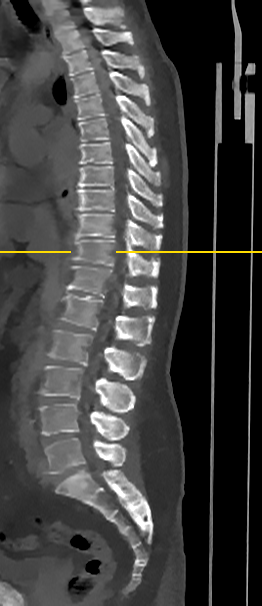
The yellow line on this side view shows where the following axial slice lies.
The line runs through the body of T11.
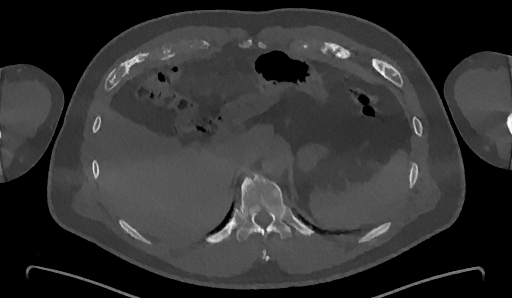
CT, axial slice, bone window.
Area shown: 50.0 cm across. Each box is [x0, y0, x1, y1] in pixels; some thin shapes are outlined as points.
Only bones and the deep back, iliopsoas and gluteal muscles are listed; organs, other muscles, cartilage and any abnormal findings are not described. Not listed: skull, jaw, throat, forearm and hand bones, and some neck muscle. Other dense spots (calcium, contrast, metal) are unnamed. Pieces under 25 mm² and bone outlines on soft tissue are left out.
| Structure | Location |
|---|---|
| T11 vertebra | [236, 174, 291, 241] |
| left 7th rib | [388, 64, 402, 86] |
| left 8th rib | [412, 117, 422, 136] |
| left 9th rib | [409, 163, 417, 188] |
| left 10th rib | [357, 223, 388, 242] |
| left 11th rib | [286, 210, 314, 235] |
| right 7th rib | [104, 67, 120, 90] |
| right 8th rib | [92, 117, 100, 133] |
| right 9th rib | [92, 161, 99, 179] |
| right 10th rib | [120, 220, 153, 243] |
| right 11th rib | outline 236,209 241,216 240,223 231,230 228,236 217,242 206,242 206,238 219,232 232,220 |
| left humerus | [507, 113, 511, 133] |
| left deep back muscles | [269, 235, 340, 268] |
| right deep back muscles | [184, 237, 259, 271] |